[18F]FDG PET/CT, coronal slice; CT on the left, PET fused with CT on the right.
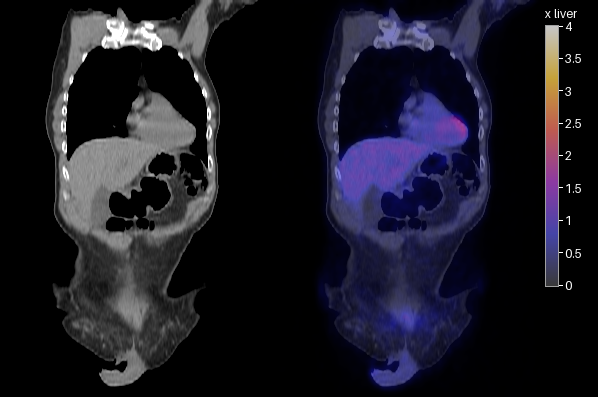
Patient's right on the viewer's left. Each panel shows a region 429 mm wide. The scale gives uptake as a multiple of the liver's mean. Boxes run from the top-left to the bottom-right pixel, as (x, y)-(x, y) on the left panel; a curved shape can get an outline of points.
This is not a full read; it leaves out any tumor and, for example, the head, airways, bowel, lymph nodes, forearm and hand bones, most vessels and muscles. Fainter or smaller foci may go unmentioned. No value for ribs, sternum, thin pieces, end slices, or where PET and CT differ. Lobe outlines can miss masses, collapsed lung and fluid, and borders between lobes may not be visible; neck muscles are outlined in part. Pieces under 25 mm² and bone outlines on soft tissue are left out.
The plane lies in the front part of the trunk.
| Structure | Location | Uptake |
|---|---|---|
| gallbladder | (91, 188)-(110, 227) | mean uptake 0.3 times the liver's |
| liver | (70, 138)-(162, 227) | here 1.0 times the whole liver's mean |
| right lower lobe | (67, 147)-(73, 155) | - |
| right middle lobe | (67, 103)-(129, 146) | mean uptake 0.1 times the liver's |
| left upper lobe | (143, 47)-(206, 162) | mean uptake 0.2 times the liver's |
| right upper lobe | (67, 47)-(140, 112) | mean uptake 0.1 times the liver's |
| stomach | (124, 150)-(179, 218) | mean uptake 0.4 times the liver's |
| myocardium | (168, 119)-(196, 146) | - |
| right atrium | (125, 106)-(134, 121) | - |
| left ventricle | (176, 125)-(192, 140) | mean uptake 1.1 times the liver's |
| right ventricle | (135, 97)-(178, 146) | mean uptake 0.8 times the liver's |
| left clavicle | (145, 25)-(151, 30) | - |
| right clavicle | (107, 22)-(124, 37) | mean uptake 0.4 times the liver's |
| sternum | (119, 28)-(151, 49) | - |
| right ribs | (83, 53)-(85, 62) and (70, 78)-(72, 83) and (64, 94)-(67, 102) and (62, 106)-(66, 115) and (62, 122)-(65, 130) and (62, 144)-(66, 152) and (63, 169)-(68, 180) | - |
| left ribs | (178, 53)-(182, 58) and (194, 72)-(197, 80) and (202, 91)-(206, 96) and (207, 109)-(210, 118) and (206, 128)-(211, 140) and (208, 156)-(211, 168) | - |